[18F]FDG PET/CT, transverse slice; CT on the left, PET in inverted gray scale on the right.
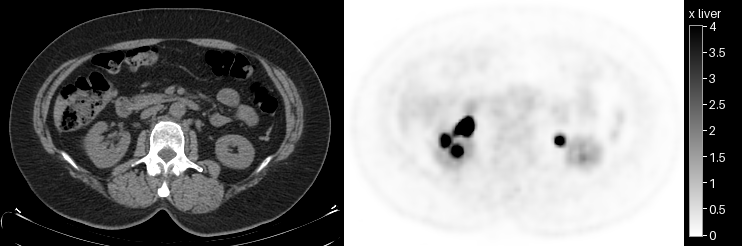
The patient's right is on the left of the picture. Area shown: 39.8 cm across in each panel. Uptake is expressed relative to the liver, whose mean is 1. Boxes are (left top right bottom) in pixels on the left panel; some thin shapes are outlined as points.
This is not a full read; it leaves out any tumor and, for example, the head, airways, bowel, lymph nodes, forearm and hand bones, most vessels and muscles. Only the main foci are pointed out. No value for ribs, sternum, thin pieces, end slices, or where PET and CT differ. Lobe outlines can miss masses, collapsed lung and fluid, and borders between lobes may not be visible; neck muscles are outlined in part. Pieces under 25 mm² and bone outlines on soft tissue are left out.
Abdominal level.
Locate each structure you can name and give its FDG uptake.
| Structure | Location | Uptake |
|---|---|---|
| left kidney | (215 134 254 168) | mean uptake 1.1 times the liver's |
| right kidney | (84 122 130 167) | mean uptake 2.4 times the liver's |
| liver | (54 97 61 128) | - |
| pancreas | (133 93 163 108) | mean uptake 0.6 times the liver's |
| aorta | (169 102 185 115) | - |
| inferior vena cava | (141 105 159 118) | - |
| left deep back muscles | (171 172 220 210) | mean uptake 0.3 times the liver's |
| right deep back muscles | (111 171 157 205) | mean uptake 0.3 times the liver's |
| left psoas | (188 133 195 156) | - |
| right psoas | (136 133 144 155) | - |
| vertebrae (parts of two levels) | outline 161,122 174,123 179,127 183,136 183,154 201,168 200,171 190,166 180,170 175,163 170,163 165,169 160,161 153,165 151,173 143,161 132,166 133,162 149,153 152,131 and (153 166 159 174) and (173 167 177 173) and (158 184 168 196) | mean uptake 0.6 times the liver's |
| right rib | (62 153 76 168) | - |
| left rib | (258 160 269 171) | - |
On PET there is increased uptake at (210 135 221 146), in or next to the left kidney (peak above 4 times the liver's mean, the top of the scale). On PET there is increased uptake at (95 115 130 158), in or next to the right kidney (peak above 4 times the liver's mean, the top of the scale).